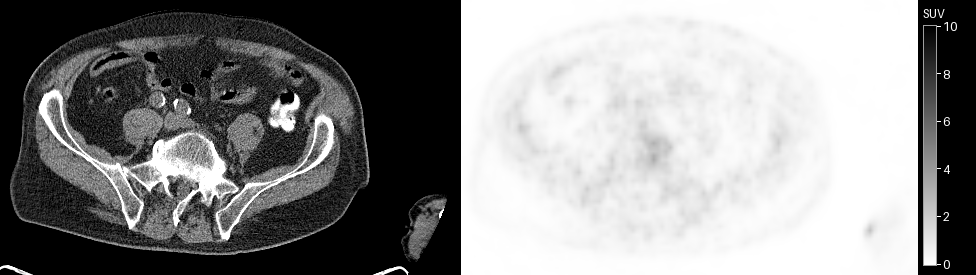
[18F]FDG PET/CT, axial slice; CT on the left, PET in inverted gray scale on the right.
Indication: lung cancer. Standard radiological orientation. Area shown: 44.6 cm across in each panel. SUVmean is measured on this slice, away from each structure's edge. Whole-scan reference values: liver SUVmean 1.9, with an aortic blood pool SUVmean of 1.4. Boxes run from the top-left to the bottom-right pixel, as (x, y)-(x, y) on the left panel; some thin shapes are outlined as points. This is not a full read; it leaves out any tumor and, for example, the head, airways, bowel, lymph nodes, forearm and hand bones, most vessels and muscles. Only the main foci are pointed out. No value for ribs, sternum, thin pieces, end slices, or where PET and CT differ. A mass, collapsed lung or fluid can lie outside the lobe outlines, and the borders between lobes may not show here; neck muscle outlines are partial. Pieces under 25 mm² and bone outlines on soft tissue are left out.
The slice passes through the pelvis.
On this slice:
Left common iliac artery: (173, 98)-(191, 114)
Right iliac artery: (149, 92)-(165, 106)
Left common iliac vein: (178, 115)-(194, 128)
Right common iliac vein: (163, 112)-(179, 130); SUVmean 1.0, below the liver
Left deep back muscles: (183, 208)-(212, 240); SUVmean 0.6
Right deep back muscles: (143, 197)-(169, 236); SUVmean 0.7
Right gluteus maximus: (87, 206)-(119, 222)
Left gluteus medius: outline (332, 152) (336, 154) (336, 168) (326, 185) (259, 216) (247, 216) (247, 211) (258, 198) (313, 171); SUVmean 0.6
Right gluteus medius: outline (38, 126) (43, 127) (72, 157) (105, 178) (114, 189) (117, 202) (106, 203) (52, 170) (38, 151); SUVmean 0.7
Left psoas: (227, 115)-(262, 154); SUVmean 0.7
Left iliacus: outline (309, 132) (311, 142) (299, 165) (269, 179) (253, 179) (253, 175) (270, 167) (296, 160) (303, 150)
Right psoas: (124, 109)-(159, 142); SUVmean 0.6
Right iliacus: (87, 146)-(117, 160)
Left ilium: outline (320, 112) (333, 123) (333, 145) (328, 154) (313, 168) (261, 191) (232, 226) (228, 239) (221, 239) (215, 214) (225, 208) (247, 183) (265, 183) (296, 169) (309, 153) (314, 139) (315, 117); SUVmean 1.0
Right ilium: outline (52, 89) (57, 89) (62, 95) (63, 120) (75, 142) (103, 163) (119, 163) (132, 193) (142, 201) (142, 211) (134, 227) (129, 228) (120, 197) (109, 178) (85, 157) (64, 145) (44, 120) (40, 113) (41, 100); SUVmean 1.1
Sacrum: outline (153, 155) (189, 169) (220, 172) (237, 187) (237, 191) (222, 197) (213, 194) (211, 199) (197, 191) (186, 201) (185, 208) (175, 213) (178, 203) (190, 192) (198, 190) (200, 186) (196, 180) (187, 179) (182, 174) (169, 174) (166, 188) (170, 197) (162, 182) (147, 190) (136, 177) (124, 173) (124, 166) (145, 163); SUVmean 1.1
Vertebra: (160, 132)-(225, 171); SUVmean 1.7